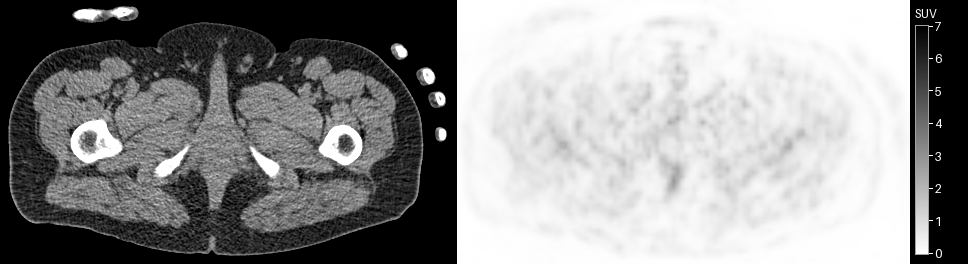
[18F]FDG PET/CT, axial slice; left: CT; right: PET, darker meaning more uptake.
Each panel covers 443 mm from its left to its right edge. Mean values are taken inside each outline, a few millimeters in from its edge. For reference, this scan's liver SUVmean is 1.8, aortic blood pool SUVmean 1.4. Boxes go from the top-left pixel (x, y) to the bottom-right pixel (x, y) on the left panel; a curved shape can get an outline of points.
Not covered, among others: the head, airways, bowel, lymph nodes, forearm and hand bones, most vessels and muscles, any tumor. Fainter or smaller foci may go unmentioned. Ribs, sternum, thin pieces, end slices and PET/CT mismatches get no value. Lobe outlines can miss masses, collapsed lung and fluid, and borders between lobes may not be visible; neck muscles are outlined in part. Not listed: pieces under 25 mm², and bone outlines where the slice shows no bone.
Pelvic level.
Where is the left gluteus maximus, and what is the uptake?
At (246, 179) to (368, 229); SUVmean 0.6.
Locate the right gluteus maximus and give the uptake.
At (55, 178) to (185, 225); SUVmean 0.6.
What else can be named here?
Left femur: (318, 124) to (361, 164); SUVmean 1.0
Right femur: (71, 120) to (121, 162); SUVmean 1.2
Left inferior pubic (ischiopubic) ramus and ischium: outline (250, 146) (279, 166) (279, 171) (274, 177) (261, 168) (257, 159) (253, 157)
Right inferior pubic (ischiopubic) ramus and ischium: outline (187, 146) (179, 165) (169, 174) (160, 177) (155, 172) (163, 161) (177, 155)